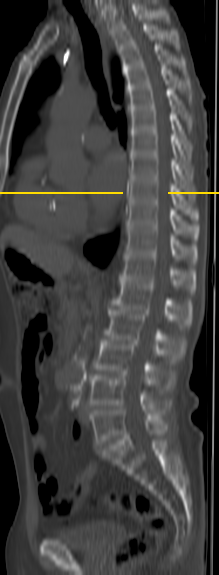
Sagittal CT along the spine; the yellow line, broken over the vertebra, marks the level of the next picture.
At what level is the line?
Level: T9.
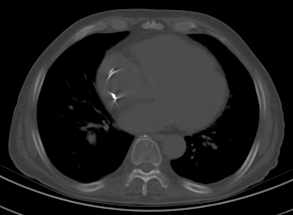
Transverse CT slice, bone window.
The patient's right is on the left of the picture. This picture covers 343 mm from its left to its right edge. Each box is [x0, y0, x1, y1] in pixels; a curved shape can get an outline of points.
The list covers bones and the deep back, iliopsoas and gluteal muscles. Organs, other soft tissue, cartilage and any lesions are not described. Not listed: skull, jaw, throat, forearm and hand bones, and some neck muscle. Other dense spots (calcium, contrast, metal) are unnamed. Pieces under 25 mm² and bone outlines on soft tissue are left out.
[{"structure": "part of T8", "location": "[142, 182, 145, 194]"}, {"structure": "T9 vertebra", "location": "[131, 135, 161, 166] and [123, 169, 168, 187]"}, {"structure": "left 7th rib", "location": "[255, 81, 265, 114]"}, {"structure": "left 8th rib", "location": "outline 255,143 258,143 258,145 252,161 243,174 234,180"}, {"structure": "left 9th rib", "location": "[182, 181, 212, 193]"}, {"structure": "right 7th rib", "location": "[33, 73, 43, 101]"}, {"structure": "right 8th rib", "location": "[32, 132, 47, 165]"}, {"structure": "right 9th rib", "location": "[74, 181, 103, 191]"}, {"structure": "left deep back muscles", "location": "[149, 181, 181, 196]"}, {"structure": "right deep back muscles", "location": "[109, 180, 140, 195]"}]